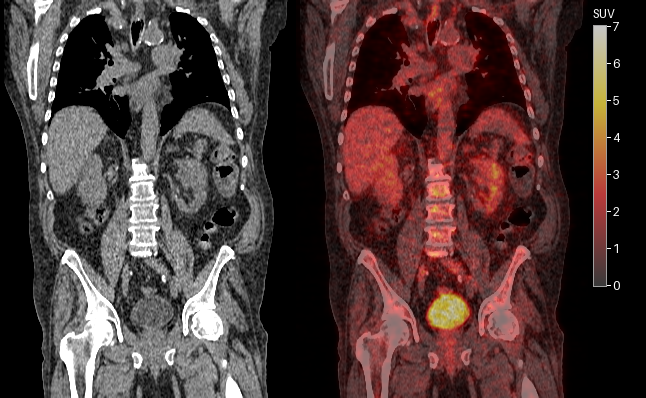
[18F]FDG PET/CT, coronal view; CT on the left, PET fused with CT on the right.
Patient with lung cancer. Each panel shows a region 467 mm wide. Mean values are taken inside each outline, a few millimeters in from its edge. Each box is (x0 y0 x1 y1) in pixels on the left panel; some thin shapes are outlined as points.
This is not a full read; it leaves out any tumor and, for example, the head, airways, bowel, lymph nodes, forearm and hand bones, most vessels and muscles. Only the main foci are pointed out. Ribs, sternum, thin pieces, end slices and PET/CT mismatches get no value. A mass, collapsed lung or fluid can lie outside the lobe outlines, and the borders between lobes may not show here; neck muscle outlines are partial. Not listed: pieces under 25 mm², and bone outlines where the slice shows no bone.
The plane lies in the middle of the trunk.
Left adrenal at (167 143 177 151). The right adrenal is at (107 137 113 140). Bladder (130 300 172 328): SUV up to 6.5 here. Left kidney, (173 158 207 213), mean SUV 2.7. Right kidney, (78 154 105 204), mean SUV 2.5. Liver, (46 107 106 192), mean SUV 2.2. Lower lobe of the left lung, (159 77 229 134), mean SUV 0.5. Lower lobe of the right lung, (51 71 130 138), mean SUV 0.5. Middle lobe of the right lung: (89 73 99 76). Upper lobe of the left lung (169 13 220 85): mean SUV 0.6. Upper lobe of the right lung (59 15 111 72): mean SUV 0.5. The pancreas is at (189 145 203 159), mean SUV 1.6. The spleen is at (173 109 232 144), mean SUV 1.8. The stomach with its contents is at (176 135 179 138). Left atrium (128 77 154 97): mean SUV 2.6. Aorta (140 101 158 160) and (143 30 161 44): mean SUV 1.7. Left iliac artery: (173 276 179 288). Left iliac vein (144 255 167 275) and (169 280 177 297): mean SUV 2.0. Right iliac vein: (121 261 129 294). Pulmonary artery, (152 45 172 67) and (108 64 135 76), mean SUV 1.7. The left gluteus medius is at (227 259 244 296), mean SUV 0.8. Right gluteus medius, (53 267 72 337), mean SUV 0.8. The left gluteus minimus is at (218 270 232 318), mean SUV 1.0. Right gluteus minimus (68 272 86 329): mean SUV 0.9. The left iliopsoas muscle is at outline 162,203 166,205 172,226 182,235 191,252 191,266 193,267 194,276 210,260 213,253 218,252 212,271 193,296 185,296 180,280 167,258 166,238 162,228 and (215 345 224 359) and (225 330 228 339), mean SUV 1.0. Right iliopsoas muscle, (81 201 127 299), mean SUV 1.0. Left iliac bone and acetabulum, outline 222,246 228,246 233,254 232,258 229,258 218,272 212,297 214,307 212,311 201,311 193,318 191,316 187,321 187,333 184,335 182,331 183,308 187,300 196,295 204,286 208,276 213,271, mean SUV 1.8. Left ischiopubic ramus: (164 347 174 365). Right iliac bone and acetabulum outline 65,250 73,250 76,253 89,281 99,291 99,294 108,300 116,312 122,336 121,341 117,339 116,329 110,328 103,322 88,322 86,318 88,307 86,291 76,272 66,262 61,262: mean SUV 1.5. The right ischiopubic ramus is at (131 353 142 367). Left femur (191 310 222 341) and (225 375 242 397) and (222 360 225 367): mean SUV 1.0. Right femur, (60 319 112 397), mean SUV 1.1. Left humerus: (233 0 238 1). Right humerus: (33 0 41 1). Right scapula, (27 43 37 98) and (34 0 52 22), mean SUV 0.9. Vertebrae (parts of five levels), (130 165 151 179) and (131 182 153 200) and (131 203 157 222) and (131 225 156 245) and (134 252 150 256), mean SUV 2.7. The right ribs are at (86 9 99 14) and (70 17 79 25) and (60 34 67 42) and (56 47 62 55) and (53 62 58 70) and (51 77 55 85) and (49 92 53 102) and (45 111 50 121) and (42 133 46 144) and (41 163 44 172) and (47 190 52 198). The left ribs are at (176 8 189 12) and (197 17 205 23) and (210 34 217 42) and (214 47 220 55) and (218 60 223 68) and (223 75 228 83) and (228 90 234 100) and (231 107 237 117) and (237 130 242 138) and (243 156 246 166) and (241 184 242 189).
Increased uptake in or close to the left kidney lies at (196 188 199 189); SUV up to 4.3 here.
There is a focus of increased uptake in the lower neck or upper chest, near the midline (SUV up to 3.5 here), at (137 6 139 14).